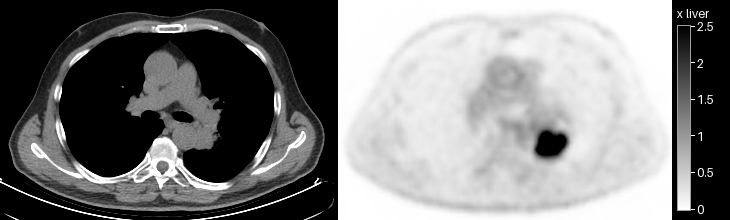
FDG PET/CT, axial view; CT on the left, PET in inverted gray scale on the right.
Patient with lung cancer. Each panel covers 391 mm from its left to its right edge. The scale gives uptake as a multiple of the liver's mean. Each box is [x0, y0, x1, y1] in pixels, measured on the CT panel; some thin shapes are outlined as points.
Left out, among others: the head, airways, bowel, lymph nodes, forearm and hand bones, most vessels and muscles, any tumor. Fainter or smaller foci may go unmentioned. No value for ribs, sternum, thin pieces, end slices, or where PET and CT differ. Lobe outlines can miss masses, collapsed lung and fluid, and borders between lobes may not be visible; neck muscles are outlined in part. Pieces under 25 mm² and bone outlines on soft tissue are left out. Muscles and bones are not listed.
Thoracic level.
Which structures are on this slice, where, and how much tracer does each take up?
[{"structure": "left lower lobe", "location": "[184, 129, 262, 182]", "uptake": "mean uptake 0.3 times the liver's"}, {"structure": "right lower lobe", "location": "[65, 119, 162, 175]", "uptake": "mean uptake 0.3 times the liver's"}, {"structure": "left upper lobe", "location": "[171, 30, 273, 137]", "uptake": "mean uptake 0.2 times the liver's"}, {"structure": "right upper lobe", "location": "[60, 34, 170, 128]", "uptake": "mean uptake 0.2 times the liver's"}, {"structure": "aorta", "location": "[144, 52, 175, 84] and [172, 124, 195, 150]", "uptake": "mean uptake 0.8 times the liver's"}, {"structure": "pulmonary artery", "location": "outline 183,64 194,69 195,91 199,101 218,114 214,124 205,124 176,99 157,108 137,106 140,99 153,95 168,85", "uptake": "mean uptake 0.8 times the liver's"}]
A focus of increased uptake lies in the left lung field, in or next to the left lower lobe, at [196, 128, 229, 158]; peak above 2.5 times the liver's mean, the top of the scale.